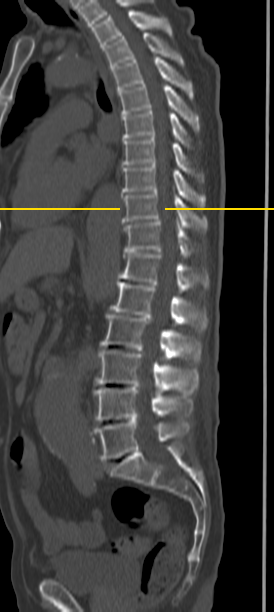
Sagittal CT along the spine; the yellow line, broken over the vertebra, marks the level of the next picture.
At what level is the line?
The line runs through the body of T10.
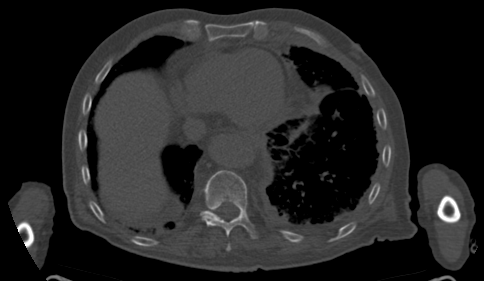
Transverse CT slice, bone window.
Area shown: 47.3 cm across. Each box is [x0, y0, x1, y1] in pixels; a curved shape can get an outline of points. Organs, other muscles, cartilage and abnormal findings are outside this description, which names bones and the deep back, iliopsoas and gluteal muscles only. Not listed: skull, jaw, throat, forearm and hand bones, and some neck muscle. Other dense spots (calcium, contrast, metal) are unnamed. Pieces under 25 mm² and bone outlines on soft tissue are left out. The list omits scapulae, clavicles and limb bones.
Anatomy:
- T10 vertebra: [202, 170, 256, 237]
- Left 4th rib: [307, 32, 319, 40]
- Left 5th rib: [361, 75, 373, 94]
- Left 6th rib: [377, 109, 386, 128]
- Left 7th rib: [382, 146, 390, 165]
- Left 8th rib: [370, 183, 380, 203]
- Left 9th rib: [330, 223, 355, 240]
- Left 10th rib: [280, 230, 303, 242]
- Right 5th rib: [96, 61, 112, 82]
- Right 6th rib: [83, 93, 90, 114]
- Right 7th rib: [79, 130, 86, 149]
- Right 8th rib: [82, 166, 89, 183]
- Right 9th rib: [90, 201, 104, 222]
- Right 10th rib: [131, 237, 156, 245]
- Sternum: [205, 22, 252, 40]
- Left deep back muscles: [233, 230, 284, 252]
- Right deep back muscles: [170, 229, 223, 254]